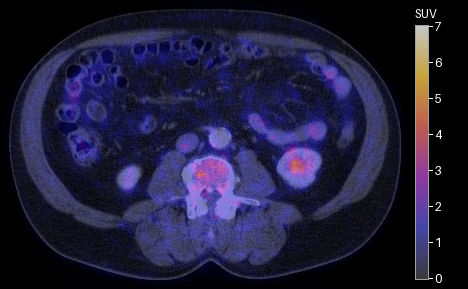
[18F]FDG PET/CT, axial view; PET fused with CT.
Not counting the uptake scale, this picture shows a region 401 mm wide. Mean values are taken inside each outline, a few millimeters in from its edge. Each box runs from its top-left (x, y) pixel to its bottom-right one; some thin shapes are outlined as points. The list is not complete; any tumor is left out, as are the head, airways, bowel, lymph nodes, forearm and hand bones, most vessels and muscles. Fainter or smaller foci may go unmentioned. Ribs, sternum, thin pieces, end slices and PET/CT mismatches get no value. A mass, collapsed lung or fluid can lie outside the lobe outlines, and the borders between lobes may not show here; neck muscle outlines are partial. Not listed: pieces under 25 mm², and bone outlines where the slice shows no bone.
Abdominal level.
Left kidney, (276, 147) to (321, 186), SUVmean 2.4. Right kidney: (117, 166) to (140, 188). Aorta, (208, 127) to (230, 148), SUVmean 1.1. Inferior vena cava, (176, 133) to (198, 152), SUVmean 1.6. Left deep back muscles, (218, 209) to (281, 258), SUVmean 0.8. Right deep back muscles, (139, 209) to (204, 262), SUVmean 0.8. The left psoas is at (236, 152) to (272, 197), SUVmean 1.0. The right psoas is at (148, 152) to (183, 200), SUVmean 0.9. Vertebrae (parts of two levels), (184, 156) to (258, 218) and (198, 202) to (206, 214) and (218, 204) to (226, 217), SUVmean 2.4.
Increased uptake in or close to the left kidney lies at (292, 162) to (297, 168); peak SUV 4.5 in this picture.